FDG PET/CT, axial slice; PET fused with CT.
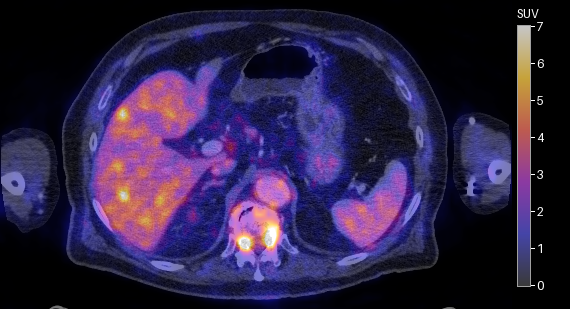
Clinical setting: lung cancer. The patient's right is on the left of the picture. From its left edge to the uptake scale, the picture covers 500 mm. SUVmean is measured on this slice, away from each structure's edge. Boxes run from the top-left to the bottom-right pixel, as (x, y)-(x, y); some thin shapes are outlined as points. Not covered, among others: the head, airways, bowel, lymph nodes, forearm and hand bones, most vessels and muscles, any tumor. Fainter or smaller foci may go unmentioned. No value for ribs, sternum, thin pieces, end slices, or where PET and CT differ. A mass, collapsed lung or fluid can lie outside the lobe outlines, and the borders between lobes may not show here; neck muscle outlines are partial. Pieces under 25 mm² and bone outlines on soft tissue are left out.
Abdominal level.
[{"structure": "right adrenal gland", "location": "(203, 180)-(225, 189)"}, {"structure": "liver", "location": "(95, 57)-(225, 250)", "uptake": "SUVmean 3.5 away from the focus"}, {"structure": "spleen", "location": "(331, 160)-(407, 246)", "uptake": "SUVmean 2.8"}, {"structure": "stomach", "location": "(231, 43)-(345, 183)", "uptake": "SUVmean 0.7"}, {"structure": "aorta", "location": "(255, 177)-(290, 206)", "uptake": "SUVmean 3.0"}, {"structure": "inferior vena cava", "location": "(212, 160)-(236, 174)", "uptake": "SUVmean 2.5"}, {"structure": "portal and splenic vein", "location": "(201, 140)-(222, 156) and (358, 184)-(364, 193)", "uptake": "SUVmean 1.6"}, {"structure": "left deep back muscles", "location": "(264, 257)-(325, 280)", "uptake": "SUVmean 1.0"}, {"structure": "right deep back muscles", "location": "(191, 260)-(251, 280)", "uptake": "SUVmean 1.0"}, {"structure": "left humerus", "location": "(488, 160)-(510, 183)", "uptake": "SUVmean 1.1"}, {"structure": "right humerus", "location": "(1, 172)-(24, 195)", "uptake": "SUVmean 0.9"}, {"structure": "vertebrae (parts of two levels)", "location": "(233, 205)-(280, 265) and (243, 255)-(254, 263) and (261, 255)-(273, 260) and (254, 269)-(262, 280)"}, {"structure": "right ribs", "location": "(98, 86)-(111, 108) and (91, 134)-(96, 149) and (94, 200)-(111, 229) and (221, 236)-(235, 256) and (152, 261)-(182, 270)"}, {"structure": "left ribs", "location": "(397, 80)-(410, 100) and (417, 127)-(422, 145) and (405, 194)-(420, 222) and (280, 235)-(298, 253) and (338, 254)-(367, 265)"}]
Focal uptake in the spine, at (262, 222)-(277, 247): peak above SUV 7, the top of the scale. A focus of increased uptake lies at the edge of the spine, at (237, 236)-(252, 250); peak above SUV 7, the top of the scale. A focus of increased uptake lies in the liver, at (118, 108)-(127, 120); peak above SUV 7, the top of the scale.